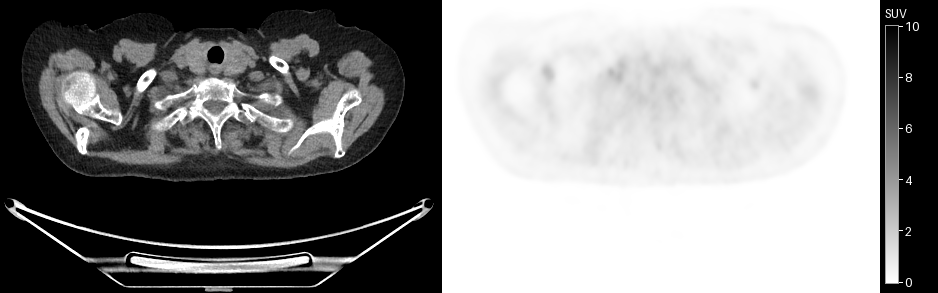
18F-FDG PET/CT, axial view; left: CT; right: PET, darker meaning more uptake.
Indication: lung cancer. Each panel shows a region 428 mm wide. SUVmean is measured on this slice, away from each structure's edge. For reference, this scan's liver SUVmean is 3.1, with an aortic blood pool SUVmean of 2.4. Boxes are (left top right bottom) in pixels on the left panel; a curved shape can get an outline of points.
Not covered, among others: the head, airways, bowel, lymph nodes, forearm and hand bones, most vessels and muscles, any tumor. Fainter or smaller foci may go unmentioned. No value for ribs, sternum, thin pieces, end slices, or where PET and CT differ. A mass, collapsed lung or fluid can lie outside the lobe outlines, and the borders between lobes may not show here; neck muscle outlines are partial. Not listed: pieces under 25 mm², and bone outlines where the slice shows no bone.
Lower neck and top of the chest.
Structures:
Left thyroid lobe: (225 50 243 74)
Right thyroid lobe: (189 50 204 73); SUVmean 1.4, below the liver
Left deep back muscles: (223 123 249 150); SUVmean 1.0
Right deep back muscles: (180 121 208 148); SUVmean 0.9
Left clavicle: (270 57 288 73)
Right clavicle: (136 70 154 93)
Right humerus: (62 71 97 108); SUVmean 0.3
Left scapula: outline 351,89 359,93 361,100 343,116 343,154 336,155 335,140 325,131 311,133 298,144 310,128 332,113 340,98; SUVmean 0.9
Right scapula: (75 95 121 124) and (75 128 88 152); SUVmean 0.8
Vertebrae (parts of three levels): (200 78 226 86) and outline 222,85 228,87 237,110 222,123 220,147 217,147 210,125 187,104 195,99 200,87 and (235 110 249 123) and (181 113 193 123); SUVmean 1.5
Right ribs: (155 90 190 109) and (156 106 186 127)
Left ribs: (257 94 280 106) and outline 242,103 267,116 287,120 290,125 285,130 274,130 265,126 255,118 250,119 243,110